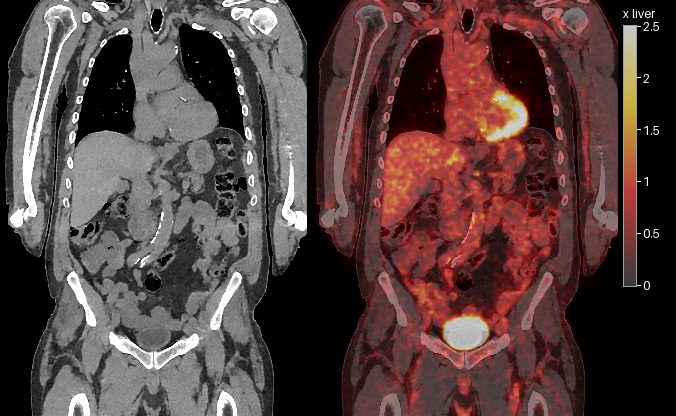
PET/CT with FDG, coronal reformat; CT on the left, PET fused with CT on the right.
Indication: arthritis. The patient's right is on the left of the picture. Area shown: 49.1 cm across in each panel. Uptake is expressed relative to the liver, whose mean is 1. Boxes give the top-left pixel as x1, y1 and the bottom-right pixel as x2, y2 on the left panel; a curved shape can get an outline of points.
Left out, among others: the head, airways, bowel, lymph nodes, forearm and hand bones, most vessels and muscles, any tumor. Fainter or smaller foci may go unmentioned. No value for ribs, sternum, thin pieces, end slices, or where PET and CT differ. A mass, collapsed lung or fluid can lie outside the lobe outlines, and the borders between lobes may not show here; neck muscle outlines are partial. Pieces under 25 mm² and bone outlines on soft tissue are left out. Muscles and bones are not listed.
The plane lies in the middle of the trunk.
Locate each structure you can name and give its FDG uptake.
Urinary bladder, x1=136 y1=324 x2=169 y2=349, peak above 2.5 times the liver's mean, the top of the scale. Gallbladder: x1=117 y1=185 x2=121 y2=190. The liver is at x1=70 y1=130 x2=153 y2=225, here 1.0 times the whole liver's mean. Left lower lobe at x1=239 y1=131 x2=244 y2=136. The right lower lobe is at x1=93 y1=122 x2=132 y2=131 and x1=75 y1=134 x2=84 y2=143. Right middle lobe, x1=78 y1=91 x2=133 y2=134, mean uptake 0.2 times the liver's. The left upper lobe is at x1=179 y1=24 x2=243 y2=131, mean uptake 0.2 times the liver's. Right upper lobe x1=84 y1=34 x2=134 y2=96: mean uptake 0.2 times the liver's. The pancreas is at x1=187 y1=170 x2=202 y2=191, mean uptake 0.7 times the liver's. Stomach x1=187 y1=139 x2=214 y2=171: mean uptake 0.7 times the liver's. The right thyroid lobe is at x1=145 y1=0 x2=150 y2=13. Myocardium outline 195,99 207,100 212,104 217,115 215,126 208,134 200,138 189,140 173,138 169,133 169,125 178,135 191,135 200,131 209,123 209,110 200,103 190,103: mean uptake 2.3 times the liver's. Left atrium at x1=164 y1=94 x2=184 y2=121. The right atrium is at x1=134 y1=102 x2=163 y2=134, mean uptake 0.8 times the liver's. The left ventricle is at x1=169 y1=104 x2=208 y2=134, mean uptake 1.4 times the liver's. Aorta x1=153 y1=172 x2=172 y2=246 and x1=142 y1=42 x2=176 y2=78: mean uptake 0.8 times the liver's. Left common iliac artery at x1=140 y1=247 x2=161 y2=266. Left external iliac artery: x1=186 y1=309 x2=194 y2=323. Right iliac artery outline 150,244 153,244 155,246 154,248 143,255 142,258 133,265 128,265 127,259 129,255 141,251 and x1=109 y1=300 x2=116 y2=311: mean uptake 0.7 times the liver's. Left external iliac or femoral vein: x1=183 y1=322 x2=191 y2=334. Right external iliac vein: x1=112 y1=311 x2=119 y2=326. The inferior vena cava is at x1=131 y1=165 x2=150 y2=226 and x1=133 y1=127 x2=152 y2=156 and x1=139 y1=237 x2=146 y2=248, mean uptake 0.7 times the liver's. The portal and splenic vein is at x1=182 y1=177 x2=188 y2=189. Pulmonary artery x1=155 y1=65 x2=178 y2=88: mean uptake 0.9 times the liver's.